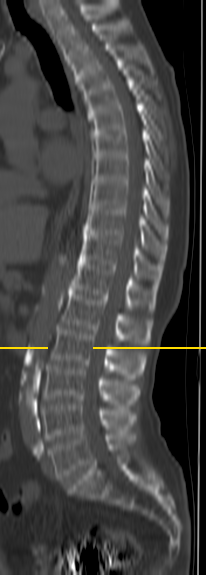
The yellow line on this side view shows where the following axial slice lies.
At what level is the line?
Level: L2.
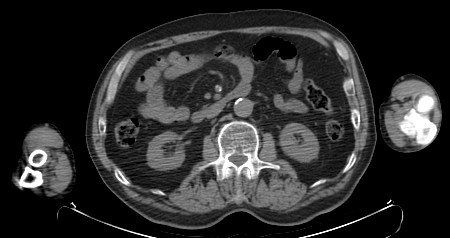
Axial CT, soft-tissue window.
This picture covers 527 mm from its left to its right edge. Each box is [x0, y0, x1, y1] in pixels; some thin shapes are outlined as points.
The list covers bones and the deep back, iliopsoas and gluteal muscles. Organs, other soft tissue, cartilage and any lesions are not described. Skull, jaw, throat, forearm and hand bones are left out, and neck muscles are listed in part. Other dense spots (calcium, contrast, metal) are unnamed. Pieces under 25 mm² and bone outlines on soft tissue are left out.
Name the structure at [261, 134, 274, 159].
Left psoas.
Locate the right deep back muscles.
At [174, 177, 233, 210].
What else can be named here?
Left 12th rib: [311, 180, 324, 186]
Left humerus: [399, 119, 417, 137]
Right 11th rib: [115, 169, 125, 182]
Left 11th rib: [344, 154, 355, 171]
Right psoas: [204, 136, 215, 159]
Right 12th rib: [152, 191, 163, 195]
L2 vertebra: [202, 122, 278, 180]
Left deep back muscles: [246, 171, 300, 208]
Left 10th rib: [352, 114, 359, 128]
Part of L1: [226, 169, 230, 174] and [245, 170, 249, 176]
Right 10th rib: [99, 121, 105, 134]